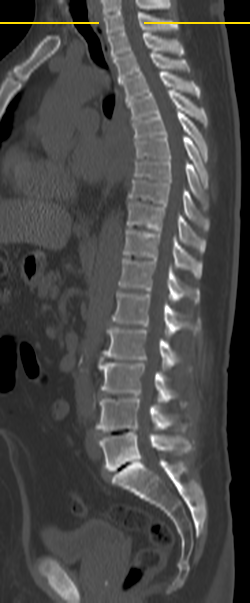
Sagittal CT along the spine; the yellow line, broken over the vertebra, marks the level of the next picture.
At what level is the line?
Level: T1.
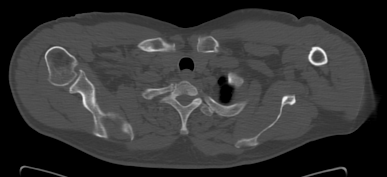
Axial CT, bone window.
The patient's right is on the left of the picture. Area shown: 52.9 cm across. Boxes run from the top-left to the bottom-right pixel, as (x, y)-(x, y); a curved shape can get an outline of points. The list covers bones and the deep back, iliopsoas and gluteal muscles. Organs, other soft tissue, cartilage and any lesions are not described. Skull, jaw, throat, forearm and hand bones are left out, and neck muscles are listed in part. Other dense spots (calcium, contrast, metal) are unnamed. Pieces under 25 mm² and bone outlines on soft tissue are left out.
The T1 vertebra is at outline (182, 81) (195, 87) (197, 94) (177, 95) (175, 98) (178, 102) (186, 106) (192, 100) (201, 100) (201, 103) (189, 113) (186, 119) (187, 132) (181, 130) (182, 121) (179, 112) (170, 104) (159, 102) (160, 99) (173, 92) (175, 85). The part of T2 is at (201, 104)-(211, 115). Left clavicle at (197, 36)-(219, 52). The right clavicle is at (137, 38)-(174, 51). Left humerus: (307, 46)-(327, 65). The right humerus is at (44, 46)-(77, 86). The left scapula is at outline (286, 94) (294, 95) (295, 102) (283, 106) (276, 121) (258, 136) (257, 143) (237, 146) (236, 142) (240, 138) (253, 137) (276, 119) (282, 97). Right scapula at outline (78, 69) (82, 70) (95, 85) (96, 98) (101, 110) (121, 115) (132, 128) (132, 138) (122, 131) (123, 123) (116, 123) (111, 119) (103, 120) (107, 132) (106, 137) (93, 132) (93, 118) (82, 105) (81, 95) (77, 92) (70, 92) (68, 88) (77, 77). The left paraspinal muscles are at (189, 112)-(212, 133). Right paraspinal muscles at (156, 108)-(179, 131). The right rib is at (142, 86)-(170, 98). Left ribs: (228, 73)-(243, 87) and outline (201, 93) (222, 106) (245, 104) (236, 114) (224, 116) (213, 111).